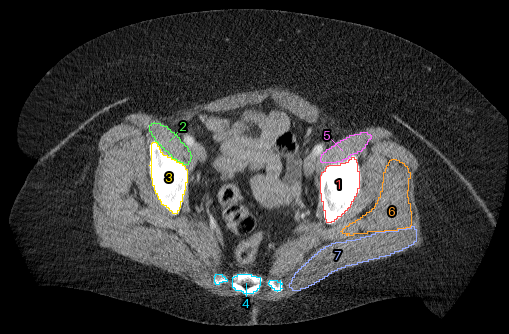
Axial CT, soft-tissue window.
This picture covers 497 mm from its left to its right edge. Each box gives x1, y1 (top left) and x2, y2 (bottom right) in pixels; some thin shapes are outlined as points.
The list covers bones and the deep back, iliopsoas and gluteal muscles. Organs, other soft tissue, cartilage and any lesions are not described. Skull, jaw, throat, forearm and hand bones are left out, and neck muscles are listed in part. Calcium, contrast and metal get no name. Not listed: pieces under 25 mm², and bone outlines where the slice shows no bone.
Pelvic level.
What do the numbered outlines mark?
1: left ilium and acetabulum
2: right iliopsoas
3: right ilium and acetabulum
4: sacrum
5: left iliopsoas
6: left gluteus medius
7: left gluteus maximus
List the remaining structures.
Right gluteus maximus: x1=95 y1=211 x2=211 y2=285
Right gluteus medius: x1=95 y1=146 x2=142 y2=222
Left gluteus minimus: outline 371,155 377,155 379,159 376,191 365,207 349,214 365,184
Right gluteus minimus: x1=129 y1=140 x2=159 y2=205